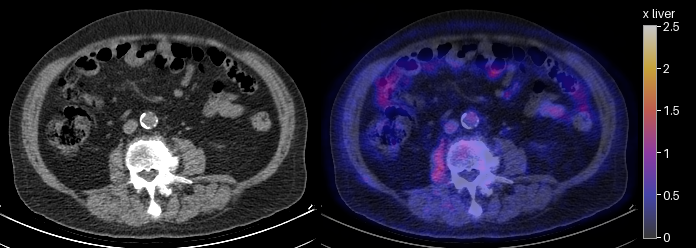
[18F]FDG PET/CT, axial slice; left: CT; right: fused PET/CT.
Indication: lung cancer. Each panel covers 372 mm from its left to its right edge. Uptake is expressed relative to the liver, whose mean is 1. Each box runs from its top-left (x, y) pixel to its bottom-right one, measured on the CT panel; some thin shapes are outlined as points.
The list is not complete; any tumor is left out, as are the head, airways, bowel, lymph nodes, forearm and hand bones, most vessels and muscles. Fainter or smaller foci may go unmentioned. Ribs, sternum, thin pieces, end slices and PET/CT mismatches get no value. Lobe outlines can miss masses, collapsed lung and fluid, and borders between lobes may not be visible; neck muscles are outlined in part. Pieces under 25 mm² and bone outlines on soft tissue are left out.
Abdominal level.
The aorta is at (140, 112) to (157, 127), mean uptake 0.6 times the liver's. The inferior vena cava is at (124, 119) to (137, 132). Left deep back muscles, (161, 183) to (226, 221), mean uptake 0.3 times the liver's. Right deep back muscles, (89, 193) to (148, 223), mean uptake 0.5 times the liver's. The left psoas is at (179, 140) to (203, 174), mean uptake 0.3 times the liver's. Right psoas, (110, 149) to (122, 181), mean uptake 1.0 times the liver's. Vertebrae (parts of two levels), (126, 141) to (190, 203) and (158, 182) to (168, 193) and (149, 203) to (160, 214), mean uptake 0.6 times the liver's.